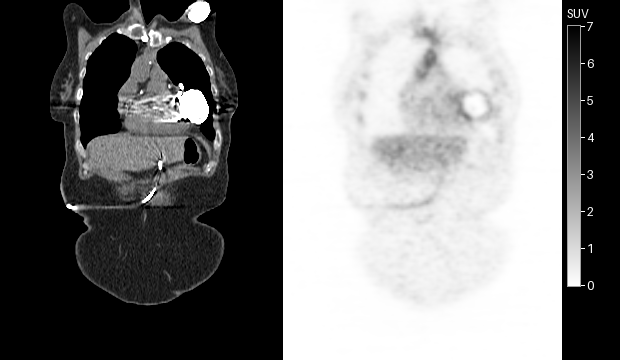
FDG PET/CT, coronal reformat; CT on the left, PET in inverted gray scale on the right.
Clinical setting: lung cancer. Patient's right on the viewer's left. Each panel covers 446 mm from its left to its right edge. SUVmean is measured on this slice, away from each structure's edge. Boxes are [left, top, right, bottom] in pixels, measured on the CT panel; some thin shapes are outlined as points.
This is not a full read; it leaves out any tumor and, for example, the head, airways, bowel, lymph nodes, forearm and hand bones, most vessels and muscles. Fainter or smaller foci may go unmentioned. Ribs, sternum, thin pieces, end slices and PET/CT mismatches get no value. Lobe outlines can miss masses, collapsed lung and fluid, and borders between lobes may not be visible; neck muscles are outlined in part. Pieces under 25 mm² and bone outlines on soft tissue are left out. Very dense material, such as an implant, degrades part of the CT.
The plane lies in the front part of the trunk.
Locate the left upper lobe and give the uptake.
At [157, 43, 211, 106] and [201, 116, 213, 136]; SUVmean 0.3.
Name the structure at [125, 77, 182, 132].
Right ventricle, SUVmean 1.6.
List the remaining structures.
Left ribs: [200, 56, 204, 61] and [206, 67, 211, 74] and [211, 86, 215, 95] and [214, 131, 219, 141]
Aorta: [132, 62, 148, 80]; SUVmean 2.7 away from the focus
Right lower lobe: [82, 142, 86, 145]
Right ribs: [99, 37, 105, 44] and [85, 52, 91, 59] and [80, 69, 84, 76] and [78, 90, 82, 98] and [74, 112, 78, 123] and [76, 142, 80, 145]
Left ventricle: [181, 94, 199, 111]; SUVmean 0.1
Right atrium: [118, 77, 136, 106]; SUVmean 1.3
Right middle lobe: [80, 81, 124, 141]; SUVmean 0.3
Liver: [87, 133, 185, 170]; SUVmean 2.2
Right upper lobe: [83, 34, 136, 87]; SUVmean 0.3
Myocardium: outline 186,92 197,92 201,96 197,93 187,93 178,101 180,110 185,114 185,117 181,117 167,108 167,96 168,94 175,96 174,100 177,103 179,96 182,96; SUVmean 2.4
Pulmonary artery: [151, 67, 164, 78]
Stomach: [183, 137, 199, 164]; SUVmean 0.5
Focal uptake at the edge of the aorta, at [144, 60, 145, 65]: peak SUV 4.0 in this picture. There is a focus of increased uptake in the chest, near the midline (peak SUV 3.7 in this picture), at [144, 51, 152, 63]. There is a focus of increased uptake in the chest, near the midline (peak SUV 3.4 in this picture), at [140, 30, 150, 40].